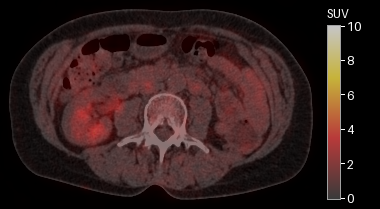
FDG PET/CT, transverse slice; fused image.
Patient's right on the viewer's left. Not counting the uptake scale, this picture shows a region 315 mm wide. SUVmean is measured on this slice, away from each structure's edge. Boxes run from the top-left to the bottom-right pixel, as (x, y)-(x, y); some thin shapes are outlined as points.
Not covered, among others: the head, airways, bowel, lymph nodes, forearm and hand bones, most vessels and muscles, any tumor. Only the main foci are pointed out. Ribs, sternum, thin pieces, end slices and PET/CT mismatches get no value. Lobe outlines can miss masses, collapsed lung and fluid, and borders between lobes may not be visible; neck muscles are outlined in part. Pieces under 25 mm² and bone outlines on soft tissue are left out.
The slice passes through the abdomen.
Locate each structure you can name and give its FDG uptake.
Outlined structures:
- Right kidney: (61, 89)-(111, 144); SUVmean 2.1
- Stomach: (134, 33)-(168, 57); SUVmean 0.6
- Aorta: (168, 73)-(185, 91); SUVmean 1.0
- Inferior vena cava: (141, 82)-(164, 94)
- Left deep back muscles: (166, 150)-(224, 188); SUVmean 0.8
- Right deep back muscles: (91, 147)-(156, 185); SUVmean 0.7
- Left psoas: (191, 98)-(210, 137); SUVmean 0.8
- Right psoas: (115, 99)-(140, 132); SUVmean 1.0
- Vertebra: outline (160, 93) (170, 93) (182, 99) (187, 110) (185, 134) (202, 142) (207, 152) (197, 144) (186, 146) (184, 141) (180, 141) (179, 144) (169, 144) (160, 161) (160, 147) (154, 143) (146, 144) (145, 138) (139, 143) (132, 140) (118, 144) (121, 139) (137, 135) (145, 128) (146, 104) (152, 96); SUVmean 1.3